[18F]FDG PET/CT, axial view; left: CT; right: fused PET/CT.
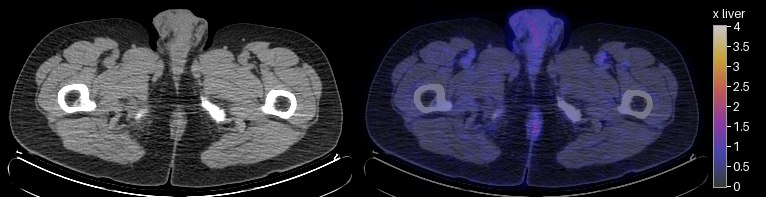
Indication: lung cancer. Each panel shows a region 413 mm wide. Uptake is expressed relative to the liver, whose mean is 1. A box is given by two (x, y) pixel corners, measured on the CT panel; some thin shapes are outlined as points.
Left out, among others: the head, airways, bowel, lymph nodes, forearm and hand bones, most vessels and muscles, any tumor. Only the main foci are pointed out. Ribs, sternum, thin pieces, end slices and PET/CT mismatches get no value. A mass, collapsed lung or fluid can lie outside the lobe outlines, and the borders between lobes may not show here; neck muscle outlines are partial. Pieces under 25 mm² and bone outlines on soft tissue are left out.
Pelvis.
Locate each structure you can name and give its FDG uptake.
[{"structure": "left gluteus maximus", "location": "(204, 124)-(298, 167)", "uptake": "mean uptake 0.3 times the liver's"}, {"structure": "right gluteus maximus", "location": "(54, 120)-(140, 161)", "uptake": "mean uptake 0.3 times the liver's"}, {"structure": "left inferior pubic (ischiopubic) ramus and ischium", "location": "(201, 97)-(223, 121)"}, {"structure": "left femur", "location": "(262, 90)-(296, 117)", "uptake": "mean uptake 0.2 times the liver's"}, {"structure": "right femur", "location": "(58, 83)-(95, 112)", "uptake": "mean uptake 0.3 times the liver's"}]